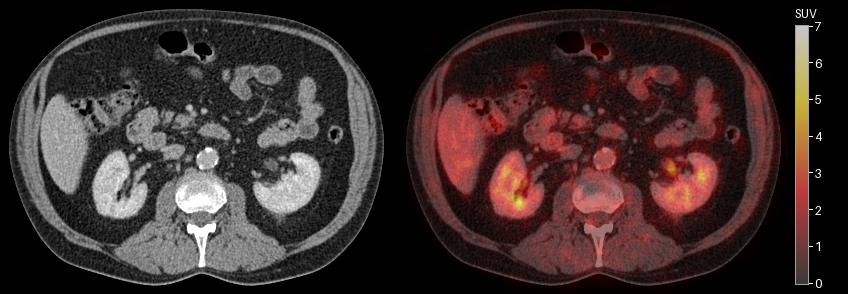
[18F]FDG PET/CT, axial view; left: CT; right: fused PET/CT.
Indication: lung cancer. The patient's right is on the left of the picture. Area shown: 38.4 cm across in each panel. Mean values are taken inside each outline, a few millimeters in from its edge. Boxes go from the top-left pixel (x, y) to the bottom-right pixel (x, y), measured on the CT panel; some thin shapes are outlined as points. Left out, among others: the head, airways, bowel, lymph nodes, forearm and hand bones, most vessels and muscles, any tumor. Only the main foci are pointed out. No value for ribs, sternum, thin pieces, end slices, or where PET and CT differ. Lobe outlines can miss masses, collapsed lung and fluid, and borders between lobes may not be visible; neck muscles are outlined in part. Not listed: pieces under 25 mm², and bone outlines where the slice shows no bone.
The slice passes through the abdomen.
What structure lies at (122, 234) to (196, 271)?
Right deep back muscles, SUVmean about 0.9.
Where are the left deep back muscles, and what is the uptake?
At (208, 232) to (279, 270); SUVmean about 0.9.
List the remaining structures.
Liver: (40, 94) to (87, 193); SUVmean about 2.1
Inferior vena cava: (163, 144) to (184, 157); SUVmean about 1.1, below the liver
Aorta: (197, 147) to (218, 168); SUVmean about 1.7, below the liver
Right kidney: (92, 151) to (147, 217); SUVmean about 2.7, above the liver
Left kidney: (252, 152) to (319, 213); SUVmean about 2.6, above the liver
Vertebra: (175, 186) to (225, 213) and outline (188, 224) (199, 229) (206, 224) (214, 224) (214, 230) (209, 231) (205, 238) (204, 265) (199, 265) (199, 244) (195, 235) (189, 233)
Pancreas: (175, 114) to (193, 126) and (162, 111) to (173, 122)
Left psoas: (229, 184) to (244, 220); SUVmean about 1.1
Right psoas: (155, 184) to (173, 222); SUVmean about 0.9
On PET there is increased uptake at (302, 171) to (307, 179), in or next to the left kidney (peak SUV 4.5 in this picture). On PET there is increased uptake at (114, 194) to (126, 207), in or next to the right kidney (peak SUV 5.3 in this picture).